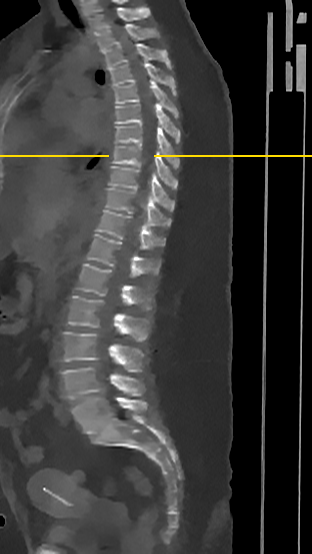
The yellow line on this side view shows where the following axial slice lies.
The line crosses the T8 vertebral body.
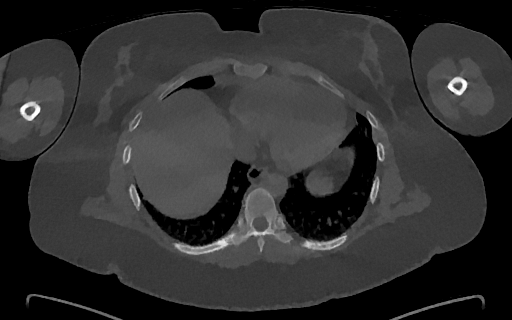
CT, axial slice, bone window.
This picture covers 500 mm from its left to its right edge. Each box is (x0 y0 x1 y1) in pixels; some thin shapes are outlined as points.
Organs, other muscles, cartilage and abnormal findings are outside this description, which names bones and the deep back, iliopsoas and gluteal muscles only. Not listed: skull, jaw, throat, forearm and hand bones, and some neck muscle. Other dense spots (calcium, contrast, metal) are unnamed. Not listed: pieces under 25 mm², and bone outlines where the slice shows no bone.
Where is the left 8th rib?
At (299 236 347 249) and (277 216 293 240).
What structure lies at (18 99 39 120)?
Right humerus.
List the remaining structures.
Left 6th rib: (377 143 384 161)
Left 7th rib: (371 177 379 202)
Right 7th rib: (129 185 140 210)
Right 4th rib: (158 77 185 99)
Right 8th rib: outline 242,217 243,225 227,246 207,253 188,253 175,247 174,244 189,247 212,244 227,236
Left deep back muscles: (264 237 299 259)
Right deep back muscles: (220 239 257 261)
Right 5th rib: (129 113 140 130)
Left 5th rib: (366 111 377 127)
Part of T7: (259 241 263 252)
Left 4th rib: (317 76 344 96)
Left humerus: (448 75 467 94)
T8 vertebra: (232 189 291 244)
Right 6th rib: (123 145 130 164)
Sternum: (233 62 266 75)